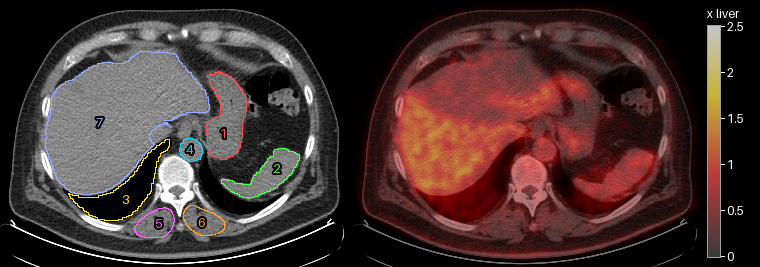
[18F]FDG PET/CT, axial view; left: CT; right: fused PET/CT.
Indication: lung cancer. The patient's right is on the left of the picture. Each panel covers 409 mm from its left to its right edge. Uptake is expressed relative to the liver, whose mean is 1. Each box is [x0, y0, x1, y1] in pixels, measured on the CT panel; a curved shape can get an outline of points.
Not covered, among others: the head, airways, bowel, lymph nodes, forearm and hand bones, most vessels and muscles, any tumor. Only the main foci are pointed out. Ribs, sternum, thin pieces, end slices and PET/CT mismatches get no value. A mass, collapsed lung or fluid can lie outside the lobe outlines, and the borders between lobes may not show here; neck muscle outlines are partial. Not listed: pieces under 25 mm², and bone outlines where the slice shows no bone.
Lower chest and upper abdomen.
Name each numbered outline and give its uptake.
1: stomach, mean uptake 0.5 times the liver's
2: spleen, mean uptake 0.7 times the liver's
3: right lower lobe, mean uptake 0.6 times the liver's
4: aorta, mean uptake 0.7 times the liver's
5: right deep back muscles, mean uptake 0.3 times the liver's
6: left deep back muscles, mean uptake 0.3 times the liver's
7: liver, mean uptake on this slice 0.9 times the whole liver's mean
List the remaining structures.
Left lower lobe: outline 205,161 215,182 233,197 244,202 264,202 277,197 268,205 243,214 225,210 203,187 200,171
Inferior vena cava: [150, 124, 170, 142]
Vertebrae (parts of two levels): [159, 156, 192, 196] and outline 190,195 192,195 192,198 182,206 179,214 172,204 164,202 161,199 161,196 164,196 173,200 181,200
Right ribs: [63, 57, 73, 72] and [43, 98, 48, 114] and [42, 153, 51, 177] and [155, 184, 161, 198] and outline 82,215 105,224 122,227 117,230 105,229 86,221 81,216
Left ribs: [281, 55, 290, 66] and [305, 86, 312, 103] and [305, 136, 313, 158] and [193, 183, 202, 200] and outline 284,195 287,195 287,198 266,215 246,223 237,221 255,216